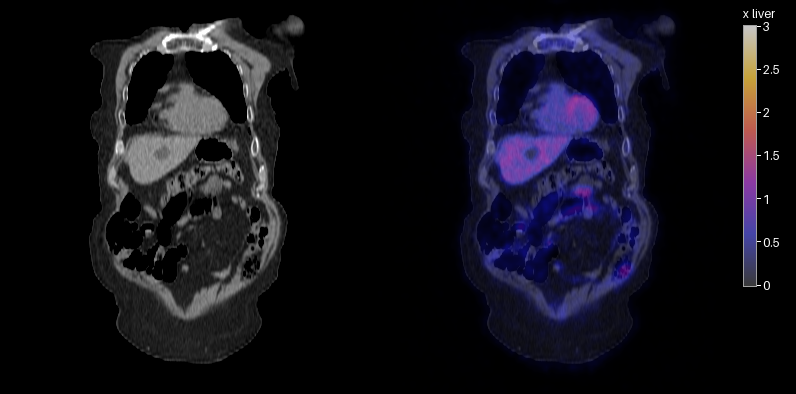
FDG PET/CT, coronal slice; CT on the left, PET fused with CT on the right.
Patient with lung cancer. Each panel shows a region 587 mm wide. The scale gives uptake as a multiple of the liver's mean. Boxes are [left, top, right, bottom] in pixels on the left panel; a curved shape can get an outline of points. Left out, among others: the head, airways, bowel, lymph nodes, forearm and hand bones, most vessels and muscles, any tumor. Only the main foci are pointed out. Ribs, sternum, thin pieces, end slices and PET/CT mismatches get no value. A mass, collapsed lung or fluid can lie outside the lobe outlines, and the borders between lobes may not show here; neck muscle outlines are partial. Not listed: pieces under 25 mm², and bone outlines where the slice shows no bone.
The plane lies in the front part of the trunk.
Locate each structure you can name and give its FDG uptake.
Outlined structures:
Liver: [125, 138, 200, 183]; mean uptake on this slice 0.9 times the whole liver's mean
Right middle lobe: [126, 91, 154, 124]; mean uptake 0.1 times the liver's
Left upper lobe: [186, 53, 245, 121]; mean uptake 0.2 times the liver's
Right upper lobe: [129, 53, 172, 96]; mean uptake 0.1 times the liver's
Stomach: [194, 138, 232, 162]; mean uptake 0.2 times the liver's
Myocardium: [193, 97, 228, 130]
Left ventricle: [201, 103, 222, 127]; mean uptake 0.8 times the liver's
Right ventricle: [161, 84, 209, 133]; mean uptake 0.6 times the liver's
Left clavicle: [199, 31, 207, 37]
Sternum: [163, 34, 204, 52]
Right ribs: [130, 66, 134, 71] and [123, 88, 126, 99]
Left ribs: [225, 50, 231, 55] and [237, 66, 241, 74] and [243, 84, 247, 96] and [248, 109, 251, 121] and [251, 138, 257, 152]